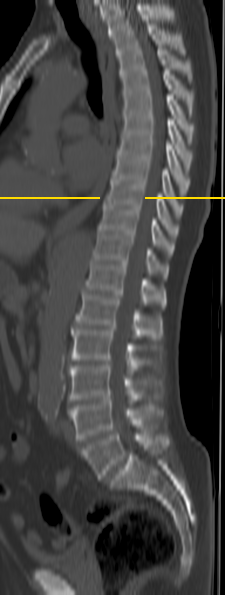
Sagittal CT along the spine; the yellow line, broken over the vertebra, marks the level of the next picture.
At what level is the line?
Level: T9.
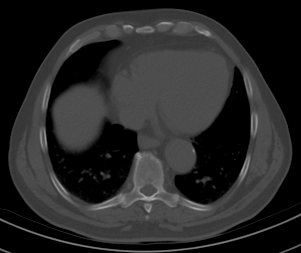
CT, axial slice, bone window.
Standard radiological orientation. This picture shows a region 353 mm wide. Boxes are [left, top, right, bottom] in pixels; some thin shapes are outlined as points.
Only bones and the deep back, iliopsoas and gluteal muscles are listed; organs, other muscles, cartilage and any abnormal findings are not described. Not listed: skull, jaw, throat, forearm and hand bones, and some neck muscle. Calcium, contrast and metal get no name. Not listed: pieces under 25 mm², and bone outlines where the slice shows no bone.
[{"structure": "part of T8", "location": "[144, 203, 151, 211]"}, {"structure": "T9 vertebra", "location": "[121, 154, 175, 206]"}, {"structure": "left 6th rib", "location": "[244, 74, 251, 98]"}, {"structure": "left 7th rib", "location": "[250, 114, 257, 137]"}, {"structure": "left 8th rib", "location": "[238, 156, 249, 185]"}, {"structure": "left 9th rib", "location": "[174, 194, 208, 210]"}, {"structure": "right 6th rib", "location": "[42, 87, 49, 111]"}, {"structure": "right 7th rib", "location": "[40, 128, 46, 151]"}, {"structure": "right 8th rib", "location": "[51, 175, 75, 205]"}, {"structure": "right 9th rib", "location": "[92, 194, 124, 209]"}, {"structure": "sternum", "location": "[141, 27, 150, 32]"}, {"structure": "left deep back muscles", "location": "[152, 203, 191, 222]"}, {"structure": "right deep back muscles", "location": "[103, 205, 143, 222]"}]